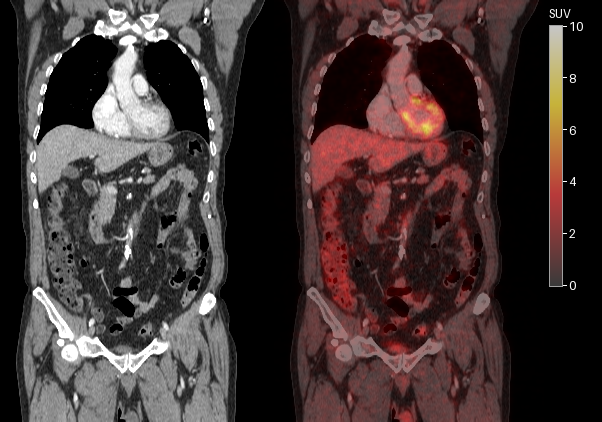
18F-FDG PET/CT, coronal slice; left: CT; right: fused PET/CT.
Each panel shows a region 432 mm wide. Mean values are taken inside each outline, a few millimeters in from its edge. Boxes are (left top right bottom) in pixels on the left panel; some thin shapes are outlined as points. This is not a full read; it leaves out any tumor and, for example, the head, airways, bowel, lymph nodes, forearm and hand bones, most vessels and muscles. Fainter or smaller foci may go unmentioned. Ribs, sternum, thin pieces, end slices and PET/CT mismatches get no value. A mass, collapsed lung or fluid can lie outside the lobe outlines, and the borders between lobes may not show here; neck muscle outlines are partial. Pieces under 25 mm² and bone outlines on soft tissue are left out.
The plane lies in the middle of the trunk.
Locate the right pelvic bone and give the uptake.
Outline 82,336 92,339 97,338 110,353 117,356 125,354 125,370 121,372 102,353 82,355 77,346 77,339; mean SUV 1.1.
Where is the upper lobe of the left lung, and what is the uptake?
At (143 41 206 127); mean SUV 0.4, well below the liver.
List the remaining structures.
Pulmonary artery: (131 75 147 95); mean SUV 1.6, below the liver
Right clavicle: (108 9 125 25); mean SUV 1.1
Right ventricle: (115 120 130 138)
Right gluteus medius: (29 313 38 338)
Left iliopsoas muscle: (169 298 201 368); mean SUV 0.9
Left clavicle: (141 13 157 29); mean SUV 0.9
Left ventricle: (127 103 165 134); mean SUV 3.9, above the liver
Stomach with its contents: (148 143 172 166); mean SUV 2.2, below the liver
Gallbladder: (62 167 78 177); mean SUV 1.9, below the liver
Left iliac or femoral artery: (162 321 168 329)
Right iliopsoas muscle: outline 53,300 66,311 84,321 85,331 82,335 73,333 57,312 52,303 and (56 364 72 380); mean SUV 1.1
Right iliac artery: (88 319 93 325)
Lower lobe of the right lung: outline 75,116 91,120 92,127 77,127 71,123 61,123 49,128 37,143 37,135 42,122 52,118 74,118; mean SUV 0.5, well below the liver
Heart muscle: outline 143,99 156,99 170,111 170,128 162,138 145,140 144,138 137,138 129,132 127,114 132,118 136,127 146,135 157,135 165,128 166,116 163,111 157,106 143,106 141,104; mean SUV 3.5, above the liver
Right femur: (61 343 77 361)
Bladder: (113 345 131 352)
Liver: (35 126 156 192); mean SUV 2.7
Portal or splenic vein: (107 188 116 194) and (137 178 142 183) and (89 156 93 158)
Left iliac bone: (200 293 215 314); mean SUV 0.6
Middle lobe of the right lung: (41 84 103 123); mean SUV 0.4, well below the liver
Sternum: (114 21 146 38)
Right gluteus minimus: (37 302 50 338); mean SUV 1.1
Right iliac or femoral vein: (88 324 93 335)
Right iliac bone and acetabulum: outline 35,287 40,287 50,300 51,305 67,324 72,338 60,337 58,328 51,322 44,304 33,293; mean SUV 0.9
Lower lobe of the left lung: outline 190,122 206,126 207,142 204,137 195,130 191,130 190,128 181,128 178,130 178,126 189,124
Upper lobe of the right lung: (49 36 115 89); mean SUV 0.4, well below the liver
Aorta: (113 51 137 110) and (124 225 131 258); mean SUV 1.6, below the liver
Left external iliac or femoral vein: (159 326 166 338)
Left ribs: (155 28 166 40) and (178 45 185 53) and (191 60 198 68) and (201 77 206 89) and (204 99 208 110) and (207 118 213 130) and (210 143 215 155) and (208 171 212 181) and (202 193 208 202)
Left pubis: outline 155,338 157,341 167,343 165,350 159,353 150,353 139,367 134,372 131,372 129,370 129,354 140,353; mean SUV 1.3
Right ribs: (94 21 102 35) and (72 38 79 46) and (54 54 61 61) and (46 66 51 76) and (40 84 46 95) and (37 103 42 115) and (34 126 38 138) and (30 152 34 162) and (31 173 34 183) and (34 201 36 207)
Pancreas: (98 182 114 220) and (143 169 154 183); mean SUV 1.9, below the liver
Right atrium: (92 90 125 134); mean SUV 1.6, below the liver